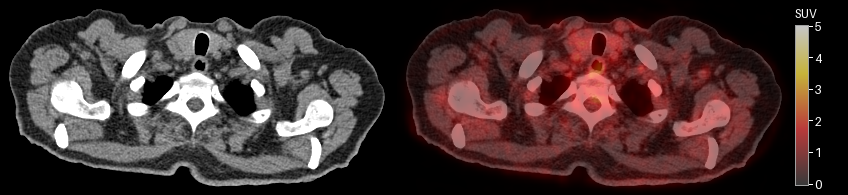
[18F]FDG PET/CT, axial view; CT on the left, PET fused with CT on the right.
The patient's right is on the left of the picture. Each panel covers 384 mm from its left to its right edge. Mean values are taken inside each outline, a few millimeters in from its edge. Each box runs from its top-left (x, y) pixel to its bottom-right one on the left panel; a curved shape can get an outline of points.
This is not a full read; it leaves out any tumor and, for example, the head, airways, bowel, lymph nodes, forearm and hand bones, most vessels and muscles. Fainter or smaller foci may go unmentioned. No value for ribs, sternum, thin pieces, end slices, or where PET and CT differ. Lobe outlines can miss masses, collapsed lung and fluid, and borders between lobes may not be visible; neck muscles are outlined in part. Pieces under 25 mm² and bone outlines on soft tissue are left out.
Level of the thoracic inlet.
| Structure | Location | Uptake |
|---|---|---|
| left upper lobe | (227, 84) to (252, 112) | - |
| right upper lobe | (144, 78) to (169, 103) | - |
| left thyroid lobe | (206, 32) to (223, 53) | - |
| right thyroid lobe | (178, 30) to (196, 59) | SUVmean 1.6 |
| left deep back muscles | (198, 119) to (224, 146) | SUVmean 1.0 |
| right deep back muscles | (156, 115) to (189, 141) | SUVmean 0.9 |
| left clavicle | (237, 45) to (259, 69) | SUVmean 0.8 |
| right clavicle | (122, 50) to (145, 79) | SUVmean 0.5 |
| right humerus | (51, 79) to (70, 100) | - |
| left scapula | outline (316, 100) (323, 100) (331, 106) (332, 119) (314, 132) (321, 150) (317, 165) (312, 168) (309, 166) (310, 139) (303, 134) (279, 135) (277, 125) (301, 119) (310, 103) | SUVmean 1.2 |
| right scapula | (52, 81) to (109, 119) and (54, 124) to (67, 147) | SUVmean 1.0 |
| vertebrae (parts of two levels) | (181, 73) to (212, 83) and (165, 85) to (218, 129) | SUVmean 1.6 |
| right ribs | (131, 78) to (143, 91) and (162, 83) to (178, 99) and (128, 102) to (147, 115) | - |
| left ribs | (251, 81) to (263, 95) and (213, 88) to (222, 101) and (251, 110) to (269, 121) | - |